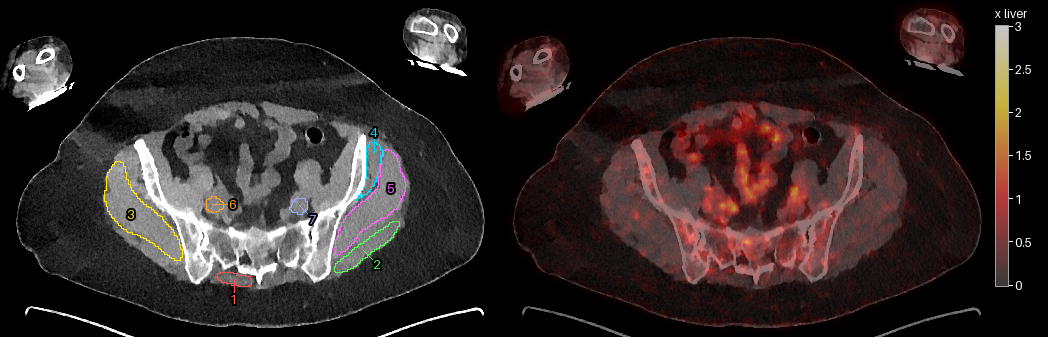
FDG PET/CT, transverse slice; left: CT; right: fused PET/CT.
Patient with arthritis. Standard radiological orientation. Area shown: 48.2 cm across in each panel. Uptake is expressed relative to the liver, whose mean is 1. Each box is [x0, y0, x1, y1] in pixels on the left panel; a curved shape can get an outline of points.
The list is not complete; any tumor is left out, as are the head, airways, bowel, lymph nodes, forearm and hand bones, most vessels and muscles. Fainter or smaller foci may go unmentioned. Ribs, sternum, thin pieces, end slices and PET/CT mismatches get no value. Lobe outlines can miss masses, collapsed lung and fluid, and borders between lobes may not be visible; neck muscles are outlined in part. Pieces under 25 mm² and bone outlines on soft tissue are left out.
Pelvic level.
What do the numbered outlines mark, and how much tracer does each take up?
1: right paraspinal muscles, about 0.3 x liver
2: left gluteus maximus, about 0.2 x liver
3: right gluteus medius, about 0.3 x liver
4: left gluteus minimus, about 0.2 x liver
5: left gluteus medius, about 0.2 x liver
6: right iliac vein, about 0.9 x liver
7: left iliac vein, about 0.8 x liver
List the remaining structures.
Left iliac artery: [295, 190, 307, 197]
Right iliac artery: [209, 187, 220, 195]
Left paraspinal muscles: [266, 270, 297, 285]; about 0.2 x liver
Right gluteus maximus: outline 118,230 130,233 153,247 179,267 182,275 174,274 155,262; about 0.2 x liver
Right gluteus minimus: [126, 153, 154, 206]; about 0.2 x liver
Left iliopsoas muscle: [295, 135, 357, 208]; about 0.3 x liver
Right iliopsoas muscle: [154, 153, 213, 211]; about 0.2 x liver
Left iliac bone: outline 361,135 364,135 366,161 363,188 347,204 338,220 329,273 315,282 302,268 313,250 312,221 319,212 337,203 347,191; about 0.5 x liver
Right iliac bone: outline 140,138 154,160 165,196 178,208 192,212 200,221 201,256 211,268 198,283 190,282 184,268 186,260 175,221 168,211 156,205 147,191 140,154 135,147 135,141; about 0.6 x liver
Sacrum: [202, 221, 311, 283]; about 0.6 x liver